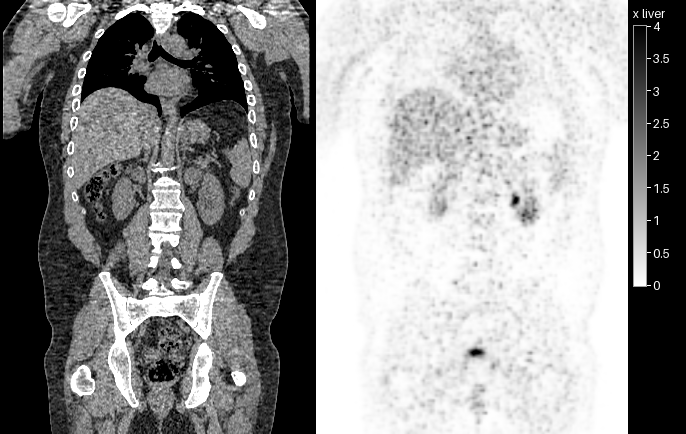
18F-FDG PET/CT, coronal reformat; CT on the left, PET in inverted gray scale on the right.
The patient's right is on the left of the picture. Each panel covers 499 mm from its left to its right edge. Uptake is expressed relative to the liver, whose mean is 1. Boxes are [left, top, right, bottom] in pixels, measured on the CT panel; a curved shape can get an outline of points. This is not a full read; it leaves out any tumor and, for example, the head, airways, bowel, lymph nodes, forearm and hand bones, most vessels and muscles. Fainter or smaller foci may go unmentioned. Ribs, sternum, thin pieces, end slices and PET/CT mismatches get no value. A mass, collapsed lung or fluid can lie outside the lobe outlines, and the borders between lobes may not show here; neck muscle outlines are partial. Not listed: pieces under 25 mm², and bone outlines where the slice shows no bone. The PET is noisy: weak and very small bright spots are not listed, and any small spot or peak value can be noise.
The plane lies in the middle of the trunk.
| Structure | Location | Uptake |
|---|---|---|
| left adrenal gland | [182, 155, 188, 165] | - |
| right adrenal gland | [140, 152, 148, 163] | - |
| left kidney | [184, 169, 223, 226] | mean uptake 1.2 times the liver's |
| right kidney | [112, 179, 134, 220] and [131, 169, 144, 184] | mean uptake 1.1 times the liver's |
| liver | [73, 89, 148, 190] and [154, 122, 160, 144] | mean uptake on this slice 1.0 times the whole liver's mean |
| left lower lobe | outline 193,81 207,89 211,94 228,94 233,97 245,98 247,112 232,100 224,100 223,102 211,103 200,107 187,113 182,118 180,110 195,101 198,96 198,91 194,87 | mean uptake 0.3 times the liver's |
| right lower lobe | outline 140,78 145,79 142,90 146,96 157,98 160,116 158,116 158,111 153,106 136,100 120,88 100,88 93,91 81,102 83,88 99,84 134,84 | mean uptake 0.3 times the liver's |
| right middle lobe | [83, 67, 137, 87] | mean uptake 0.2 times the liver's |
| left upper lobe | [177, 15, 244, 97] | mean uptake 0.3 times the liver's |
| right upper lobe | [86, 15, 153, 71] | mean uptake 0.2 times the liver's |
| pancreas | [198, 160, 209, 168] | - |
| spleen | [224, 138, 251, 188] | mean uptake 0.7 times the liver's |
| stomach | [180, 122, 209, 144] | mean uptake 0.8 times the liver's |
| left atrium | [149, 69, 179, 91] | mean uptake 0.8 times the liver's |
| aorta | [161, 108, 177, 166] and [170, 38, 185, 59] | mean uptake 0.8 times the liver's |
| inferior vena cava | [144, 108, 157, 150] | - |
| pulmonary artery | [136, 62, 148, 69] and [182, 51, 191, 59] | mean uptake 1.0 times the liver's |
| left gluteus maximus | [229, 387, 256, 433] and [242, 317, 253, 373] | mean uptake 0.2 times the liver's |
| right gluteus maximus | [73, 409, 88, 433] and [71, 342, 76, 358] | mean uptake 0.2 times the liver's |
| left gluteus medius | [214, 282, 243, 364] | mean uptake 0.2 times the liver's |
| right gluteus medius | [74, 279, 107, 364] | mean uptake 0.2 times the liver's |
| right gluteus minimus | [91, 346, 107, 366] and [108, 328, 111, 336] | - |
| left psoas | [181, 196, 201, 263] | mean uptake 0.1 times the liver's |
| right psoas | [126, 201, 149, 270] | mean uptake 0.2 times the liver's |
| right iliacus | [112, 277, 126, 294] | - |
| left hip bone | [185, 342, 211, 408] | mean uptake 0.4 times the liver's |
| left ilium | [194, 273, 222, 339] | mean uptake 0.3 times the liver's |
| right ilium, acetabulum and ischium | outline 104,271 109,273 109,279 119,294 126,298 126,314 128,315 128,322 133,328 123,337 123,341 125,342 130,364 130,388 137,400 135,407 131,407 127,399 122,396 115,383 115,375 108,367 108,353 115,342 115,318 113,317 112,306 104,284 98,276 99,273 | mean uptake 0.3 times the liver's |
| sacrum | [127, 293, 199, 327] | mean uptake 0.3 times the liver's |
| left femur | [232, 371, 245, 386] | mean uptake 0.1 times the liver's |
| right femur | [71, 365, 93, 395] | mean uptake 0.1 times the liver's |
| right humerus | [47, 0, 65, 21] | mean uptake 0.2 times the liver's |
| left scapula | [238, 4, 265, 28] | mean uptake 0.5 times the liver's |
| right scapula | [62, 0, 90, 27] | mean uptake 0.5 times the liver's |
| vertebrae (parts of 8 levels) | [151, 4, 171, 17] and [153, 19, 170, 31] and [154, 169, 167, 172] and [154, 176, 178, 185] and [150, 191, 182, 209] and [149, 213, 181, 231] and [149, 233, 178, 253] and [148, 257, 156, 266] and [171, 258, 180, 267] and [141, 279, 171, 294] and [171, 279, 189, 288] | mean uptake 0.6 times the liver's |
| right ribs | outline 136,3 144,4 148,7 148,11 143,11 142,9 132,9 124,14 123,17 115,18 119,12 128,9 and [94, 29, 103, 37] and [83, 51, 90, 61] and [77, 69, 84, 77] and [72, 85, 79, 94] and [72, 100, 79, 110] and [70, 117, 76, 129] and [68, 142, 73, 154] and [68, 167, 72, 176] and [72, 192, 76, 200] and [82, 208, 84, 213] | - |
| left ribs | [174, 0, 203, 14] and [218, 25, 227, 31] and [232, 45, 239, 53] and [238, 65, 245, 74] and [244, 81, 251, 88] and [247, 95, 254, 105] and [249, 110, 254, 122] and [250, 133, 255, 146] and [253, 160, 258, 172] and [249, 191, 253, 198] and [240, 210, 243, 215] | - |
Increased uptake in or close to the left kidney lies at [195, 195, 203, 206], [205, 210, 217, 219] and [216, 208, 220, 212]; brightest of these: peak over 4 x liver, where the scale ends.
There is also increased uptake at [152, 349, 167, 355] (peak over 4 x liver, where the scale ends).